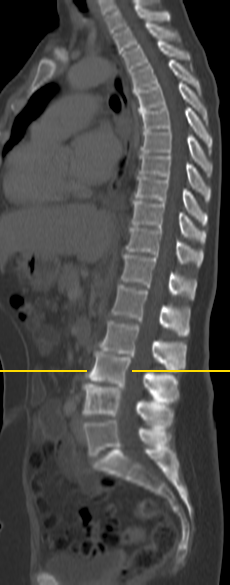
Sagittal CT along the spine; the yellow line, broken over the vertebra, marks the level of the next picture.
The slice is at L3.
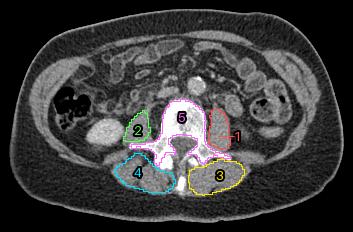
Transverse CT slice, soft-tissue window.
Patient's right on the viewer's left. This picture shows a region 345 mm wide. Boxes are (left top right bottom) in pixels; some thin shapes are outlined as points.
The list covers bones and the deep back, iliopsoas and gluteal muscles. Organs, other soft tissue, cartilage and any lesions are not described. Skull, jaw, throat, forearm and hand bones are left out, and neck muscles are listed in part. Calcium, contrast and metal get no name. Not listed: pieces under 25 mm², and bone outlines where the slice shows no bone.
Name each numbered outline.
1: left psoas
2: right psoas
3: left deep back muscles
4: right deep back muscles
5: L3 vertebra
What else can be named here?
Part of L2: (162 156 172 168) and (179 178 184 189) and (189 158 196 163)